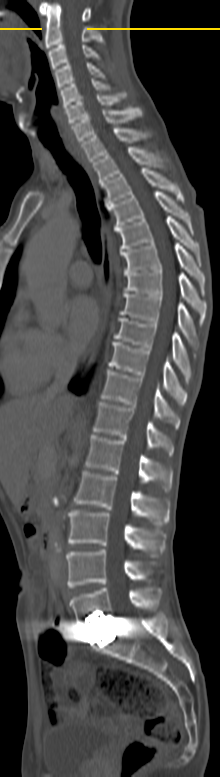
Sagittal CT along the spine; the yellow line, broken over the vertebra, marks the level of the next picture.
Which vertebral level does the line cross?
The slice is at C2.
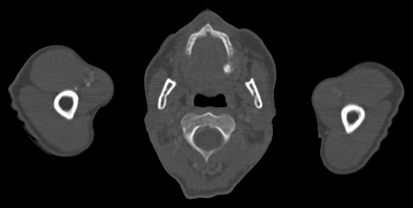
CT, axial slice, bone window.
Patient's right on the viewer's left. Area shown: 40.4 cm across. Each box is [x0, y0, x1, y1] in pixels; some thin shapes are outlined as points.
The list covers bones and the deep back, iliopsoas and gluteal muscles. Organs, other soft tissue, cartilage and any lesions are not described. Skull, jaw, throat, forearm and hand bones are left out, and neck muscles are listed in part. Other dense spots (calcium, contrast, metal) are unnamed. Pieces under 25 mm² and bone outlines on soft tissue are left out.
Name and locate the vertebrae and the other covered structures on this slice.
C2 vertebra at [181, 113, 234, 160]. Left humerus at [341, 103, 365, 134]. Right humerus at [53, 89, 78, 120].